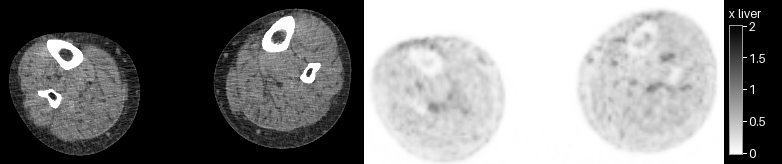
18F-FDG PET/CT, transverse slice; CT on the left, PET in inverted gray scale on the right.
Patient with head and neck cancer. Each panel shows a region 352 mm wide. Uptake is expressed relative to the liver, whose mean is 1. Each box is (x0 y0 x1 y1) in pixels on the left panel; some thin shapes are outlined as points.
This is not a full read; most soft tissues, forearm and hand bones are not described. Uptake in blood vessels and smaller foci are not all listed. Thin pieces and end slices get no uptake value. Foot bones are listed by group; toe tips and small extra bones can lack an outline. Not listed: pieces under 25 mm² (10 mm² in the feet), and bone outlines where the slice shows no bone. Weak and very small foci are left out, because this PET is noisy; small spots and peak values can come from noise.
The slice passes through the lower legs.
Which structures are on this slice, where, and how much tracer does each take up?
The left fibula is at (300 62 319 83), mean uptake 0.2 times the liver's. Right fibula (38 89 61 108): mean uptake 0.3 times the liver's. The left tibia is at (262 16 294 53), mean uptake 0.3 times the liver's. Right tibia, (46 39 82 70), mean uptake 0.3 times the liver's.